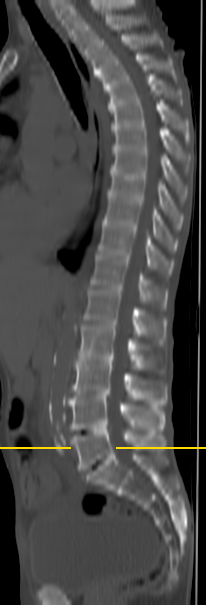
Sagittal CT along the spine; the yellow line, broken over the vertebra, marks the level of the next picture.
The slice is at L5.
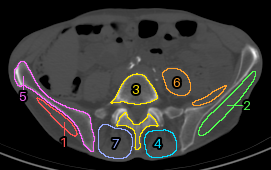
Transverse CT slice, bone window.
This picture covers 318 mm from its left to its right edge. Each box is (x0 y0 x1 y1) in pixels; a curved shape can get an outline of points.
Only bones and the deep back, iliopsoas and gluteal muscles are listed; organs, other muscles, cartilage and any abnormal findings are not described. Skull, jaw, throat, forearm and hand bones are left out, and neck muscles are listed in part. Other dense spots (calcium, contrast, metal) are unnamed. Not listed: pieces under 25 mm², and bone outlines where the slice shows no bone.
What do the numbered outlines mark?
1: right gluteus medius
2: left gluteus medius
3: L5 vertebra
4: left deep back muscles
5: right ilium
6: left psoas and iliacus
7: right deep back muscles
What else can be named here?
Left ilium: outline 246,45 257,51 257,61 247,75 201,119 192,143 182,151 179,137 186,109 216,101 231,86 238,74 242,51
Sacrum: (163 107 184 118) and (95 109 105 117)
Right psoas: (82 72 110 99)
Right iliacus: (62 101 76 106)